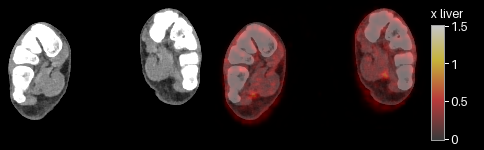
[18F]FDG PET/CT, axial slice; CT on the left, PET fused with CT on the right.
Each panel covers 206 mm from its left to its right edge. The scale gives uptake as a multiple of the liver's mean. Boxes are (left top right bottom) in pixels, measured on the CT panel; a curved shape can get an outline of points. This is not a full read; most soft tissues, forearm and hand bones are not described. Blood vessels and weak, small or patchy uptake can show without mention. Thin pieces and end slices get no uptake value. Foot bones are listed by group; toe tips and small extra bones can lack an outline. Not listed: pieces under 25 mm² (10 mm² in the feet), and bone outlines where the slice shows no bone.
The slice passes through the ankles or feet.
The left tarsal and metatarsal bones are at (149 11 197 89), mean uptake 0.1 times the liver's. Right tarsal and metatarsal bones, (13 24 61 101), mean uptake 0.1 times the liver's.